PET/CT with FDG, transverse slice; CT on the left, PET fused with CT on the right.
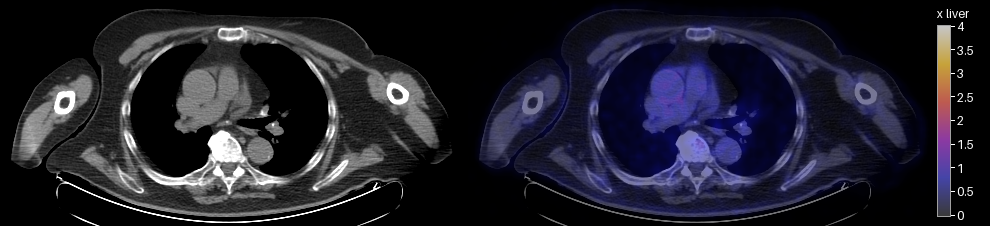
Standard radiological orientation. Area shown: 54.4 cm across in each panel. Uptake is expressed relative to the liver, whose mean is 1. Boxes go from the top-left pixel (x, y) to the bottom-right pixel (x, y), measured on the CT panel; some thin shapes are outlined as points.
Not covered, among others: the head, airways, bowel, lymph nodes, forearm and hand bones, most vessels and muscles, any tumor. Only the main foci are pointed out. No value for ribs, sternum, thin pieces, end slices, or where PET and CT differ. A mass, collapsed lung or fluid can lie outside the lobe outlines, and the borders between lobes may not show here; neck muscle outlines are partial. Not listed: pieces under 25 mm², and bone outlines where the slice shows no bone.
Thoracic level.
The lower lobe of the left lung is at (260, 130) to (320, 174), about 0.3 x liver. The lower lobe of the right lung is at (152, 134) to (210, 175), about 0.4 x liver. Upper lobe of the left lung (242, 44) to (327, 135): about 0.2 x liver. Upper lobe of the right lung, (132, 46) to (204, 158), about 0.3 x liver. Aorta, (183, 70) to (215, 101) and (247, 136) to (272, 164), about 0.8 x liver. Pulmonary artery, outline (224, 70) (234, 74) (244, 100) (228, 101) (214, 119) (191, 125) (200, 110) (217, 97) (219, 77) and (273, 125) to (282, 134), about 0.8 x liver. Left paraspinal muscles: (234, 179) to (260, 192). The right paraspinal muscles are at (195, 180) to (224, 194), about 0.3 x liver. Left humerus, (387, 82) to (407, 103), about 0.3 x liver. Right humerus (55, 90) to (75, 113): about 0.2 x liver. The left scapula is at outline (345, 159) (347, 160) (346, 165) (336, 176) (317, 188) (313, 187) (316, 183) (328, 176). The right scapula is at (119, 170) to (142, 192). Sternum: (217, 28) to (245, 40). The vertebrae (parts of two levels) are at (213, 132) to (242, 161) and (213, 166) to (222, 175) and (233, 167) to (242, 174) and (222, 171) to (243, 189) and (199, 177) to (211, 184), about 0.7 x liver. The right ribs are at (151, 46) to (169, 61) and (130, 74) to (140, 90) and (123, 103) to (129, 116) and (125, 132) to (135, 153) and outline (211, 157) (212, 167) (195, 184) (163, 184) (146, 172) (152, 171) (172, 178) (182, 177) (201, 169). Left ribs: (306, 60) to (323, 83) and (328, 102) to (334, 117) and (326, 127) to (333, 140) and (305, 153) to (321, 172) and outline (244, 159) (252, 168) (260, 173) (280, 178) (283, 182) (259, 182) (257, 177) (244, 166).